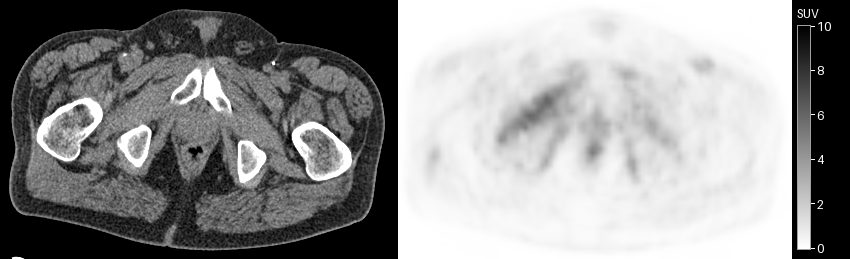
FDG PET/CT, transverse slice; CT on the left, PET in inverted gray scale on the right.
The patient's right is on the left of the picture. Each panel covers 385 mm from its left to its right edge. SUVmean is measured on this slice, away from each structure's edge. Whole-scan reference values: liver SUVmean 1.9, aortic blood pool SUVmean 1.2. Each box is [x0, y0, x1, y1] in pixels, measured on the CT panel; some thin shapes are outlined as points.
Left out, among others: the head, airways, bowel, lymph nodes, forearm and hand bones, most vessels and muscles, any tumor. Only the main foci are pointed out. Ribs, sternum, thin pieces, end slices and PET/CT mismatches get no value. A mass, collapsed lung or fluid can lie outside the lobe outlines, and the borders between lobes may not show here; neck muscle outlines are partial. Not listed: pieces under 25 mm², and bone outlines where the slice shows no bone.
Pelvic level.
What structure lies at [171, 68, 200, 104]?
Right pubic bone, SUVmean about 1.6.
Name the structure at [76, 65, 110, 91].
Right iliopsoas, SUVmean about 1.1.
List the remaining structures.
Left pubic bone: [203, 67, 231, 117]; SUVmean about 1.1
Right femur: [37, 97, 102, 161]; SUVmean about 0.6
Left femur: [292, 122, 351, 180]; SUVmean about 0.6
Right ischium: [117, 125, 150, 167]; SUVmean about 1.6
Left gluteus maximus: [200, 185, 343, 230]; SUVmean about 0.6
Right gluteus maximus: [31, 157, 162, 218]; SUVmean about 0.6
Left ischium: [238, 141, 265, 183]; SUVmean about 1.2
Left iliopsoas: [297, 94, 319, 118]; SUVmean about 1.1
There is also increased uptake at [191, 144, 200, 156] and [102, 134, 106, 140] (highest among them: peak SUV 5.1 in this picture), outside the named organs. Uptake is also increased at [113, 89, 165, 129] (peak SUV 6.0 in this picture).